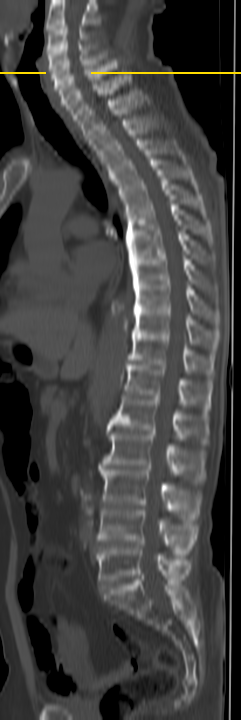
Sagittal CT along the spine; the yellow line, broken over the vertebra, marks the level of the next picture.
The line crosses the C5 vertebral body.
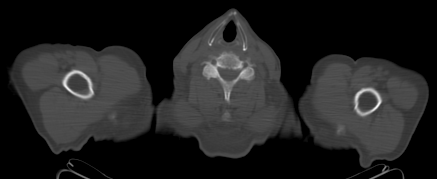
Axial CT, bone window.
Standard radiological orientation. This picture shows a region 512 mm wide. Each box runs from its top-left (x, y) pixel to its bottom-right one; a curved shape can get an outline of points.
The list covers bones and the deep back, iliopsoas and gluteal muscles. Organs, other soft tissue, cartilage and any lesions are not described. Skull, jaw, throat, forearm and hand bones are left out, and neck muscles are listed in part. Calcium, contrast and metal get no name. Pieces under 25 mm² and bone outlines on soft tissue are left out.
On this slice:
- C5 vertebra: (202, 52) to (254, 69)
- Part of C6: outline (208, 65) (214, 66) (219, 76) (226, 82) (235, 80) (247, 67) (252, 68) (253, 74) (249, 80) (242, 77) (231, 82) (227, 101) (221, 82) (215, 77) (207, 77) (204, 68)
- Left humerus: (353, 87) to (381, 116)
- Right humerus: (63, 70) to (93, 99)
- Left deep back muscles (part): (234, 95) to (249, 114)
- Right deep back muscles (part): (201, 92) to (216, 111)